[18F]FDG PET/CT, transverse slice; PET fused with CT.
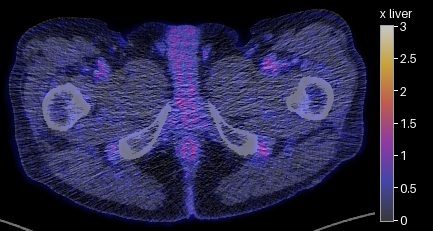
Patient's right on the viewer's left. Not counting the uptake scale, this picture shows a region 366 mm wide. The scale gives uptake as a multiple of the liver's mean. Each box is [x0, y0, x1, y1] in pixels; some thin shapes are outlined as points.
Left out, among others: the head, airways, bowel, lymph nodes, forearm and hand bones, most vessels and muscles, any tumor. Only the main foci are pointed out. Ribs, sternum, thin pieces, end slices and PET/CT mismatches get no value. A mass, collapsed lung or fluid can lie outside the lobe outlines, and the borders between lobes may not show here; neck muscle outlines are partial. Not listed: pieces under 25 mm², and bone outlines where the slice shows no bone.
The slice passes through the pelvis.
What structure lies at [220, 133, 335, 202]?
Left gluteus maximus, mean uptake 0.3 times the liver's.
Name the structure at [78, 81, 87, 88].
Right iliopsoas.
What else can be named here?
Right inferior pubic (ischiopubic) ramus and ischium: outline 167,104 170,110 156,140 139,157 124,158 120,154 119,141 149,126; mean uptake 0.3 times the liver's
Left inferior pubic (ischiopubic) ramus and ischium: outline 207,103 230,126 254,134 256,151 243,155 231,149 220,136; mean uptake 0.2 times the liver's
Right femur: [42, 83, 89, 131]; mean uptake 0.3 times the liver's
Right gluteus maximus: [42, 144, 161, 206]; mean uptake 0.3 times the liver's
Left iliopsoas: [286, 76, 293, 82]
Left femur: [286, 76, 333, 121]; mean uptake 0.4 times the liver's